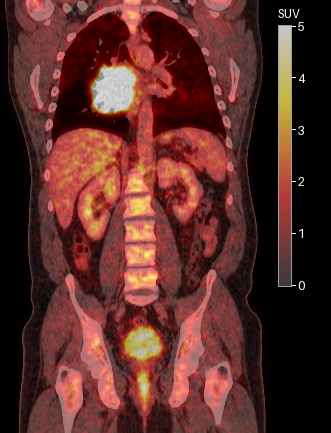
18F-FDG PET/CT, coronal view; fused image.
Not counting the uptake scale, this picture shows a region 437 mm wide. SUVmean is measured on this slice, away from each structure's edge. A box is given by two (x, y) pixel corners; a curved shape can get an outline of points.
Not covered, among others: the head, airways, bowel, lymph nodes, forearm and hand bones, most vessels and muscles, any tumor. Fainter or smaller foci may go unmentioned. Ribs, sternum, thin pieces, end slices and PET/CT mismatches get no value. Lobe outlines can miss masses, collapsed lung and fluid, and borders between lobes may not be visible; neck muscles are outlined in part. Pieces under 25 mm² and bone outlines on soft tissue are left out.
The plane lies in the back part of the trunk.
Structures:
Left adrenal gland: (160, 150)-(165, 153)
Right adrenal gland: (110, 157)-(118, 166)
Urinary bladder: (125, 330)-(137, 353); peak SUV 4.5 in this picture
Left kidney: (156, 157)-(202, 220); SUVmean 2.0
Right kidney: (77, 169)-(118, 239); SUVmean 2.3
Liver: (51, 129)-(121, 228); SUVmean 2.1
Left lower lobe: (152, 75)-(224, 136); SUVmean 0.8
Right lower lobe: (52, 81)-(127, 140); SUVmean 0.4
Left upper lobe: (143, 13)-(209, 78); SUVmean 0.8
Right upper lobe: (60, 15)-(127, 85); SUVmean 0.8
Pancreas: (190, 159)-(201, 170)
Spleen: (166, 127)-(226, 183) and (175, 146)-(181, 151); SUVmean 1.7
Stomach: (159, 135)-(170, 143)
Aorta: (136, 97)-(153, 171) and (138, 45)-(153, 70); SUVmean 1.7
Left iliac vein: (154, 302)-(165, 314)
Right iliac vein: (119, 306)-(123, 310)
Pulmonary artery: (152, 67)-(170, 81)
Left gluteus medius: (210, 279)-(241, 357); SUVmean 0.8
Right gluteus medius: (41, 283)-(69, 372); SUVmean 0.8
Left gluteus minimus: (200, 309)-(219, 357); SUVmean 1.1
Right gluteus minimus: (60, 309)-(82, 365); SUVmean 1.0
Left psoas: (152, 199)-(179, 291); SUVmean 1.0
Left iliopsoas: (174, 279)-(205, 320); SUVmean 0.9
Right psoas: (100, 202)-(123, 297); SUVmean 0.9
Right iliopsoas: (76, 283)-(106, 321); SUVmean 0.9
Left ilium, acetabulum and ischium: outline (209, 270) (213, 270) (214, 276) (198, 326) (199, 340) (203, 350) (196, 360) (195, 370) (187, 377) (188, 387) (184, 400) (178, 406) (171, 406) (168, 402) (168, 397) (171, 395) (173, 387) (174, 362) (180, 340) (180, 324) (201, 303) (206, 291) (206, 279); SUVmean 1.6
Right ilium, acetabulum and ischium: outline (67, 274) (72, 276) (78, 305) (100, 326) (104, 350) (111, 366) (113, 389) (118, 399) (117, 408) (105, 406) (98, 393) (98, 381) (91, 374) (91, 369) (80, 355) (83, 346) (83, 330) (66, 284) (65, 277); SUVmean 1.7
Sacrum: (126, 294)-(156, 305); SUVmean 1.6
Left clavicle: (172, 0)-(178, 1)
Right clavicle: (77, 0)-(86, 10)
Left femur: (204, 362)-(231, 425) and (191, 356)-(199, 368); SUVmean 1.4
Right femur: (55, 366)-(82, 432); SUVmean 1.6
Left humerus: (204, 0)-(230, 10); SUVmean 1.0
Right humerus: (26, 0)-(53, 20); SUVmean 1.2
Left scapula: (229, 60)-(238, 100) and (209, 9)-(218, 18) and (188, 0)-(195, 5); SUVmean 1.0
Right scapula: (30, 66)-(42, 108) and (63, 4)-(70, 12) and (43, 21)-(49, 23); SUVmean 0.9
Vertebrae (parts of 8 levels): (124, 0)-(139, 3) and (122, 6)-(139, 20) and (126, 21)-(137, 33) and (124, 174)-(147, 192) and (124, 195)-(153, 216) and (124, 219)-(154, 241) and (126, 244)-(154, 265) and (124, 268)-(157, 290); SUVmean 2.6
Right ribs: outline (110, 6) (117, 6) (117, 8) (115, 8) (114, 10) (107, 10) (106, 12) (102, 12) (92, 20) (87, 21) (87, 19) (93, 13) (97, 13) (104, 7) and (66, 34)-(75, 40) and (57, 52)-(64, 59) and (53, 69)-(59, 78) and (51, 86)-(57, 96) and (48, 103)-(55, 111) and (46, 120)-(51, 130) and (46, 141)-(50, 151) and (44, 171)-(48, 181) and (48, 201)-(51, 209)
Left ribs: outline (145, 6) (164, 7) (168, 11) (175, 13) (176, 18) (168, 16) (156, 8) (147, 10) (144, 8) and (188, 30)-(196, 35) and (201, 49)-(208, 55) and (208, 66)-(214, 76) and (213, 86)-(220, 95) and (218, 101)-(224, 110) and (223, 116)-(229, 128) and (225, 137)-(231, 147) and (227, 163)-(232, 171) and (227, 195)-(231, 203)
Increased uptake in or close to the urinary bladder lies at (129, 330)-(159, 357); peak above SUV 5, the top of the scale. Increased uptake in or close to the right kidney lies at (87, 210)-(89, 213); peak SUV 4.5 in this picture.
An area of increased uptake lies in the chest, right of the midline, covering (90, 66)-(135, 113); peak above SUV 5, the top of the scale.
There is increased uptake outside the named organs at (141, 382)-(146, 393) and (139, 379)-(142, 380) (highest among them: peak above SUV 5, the top of the scale).